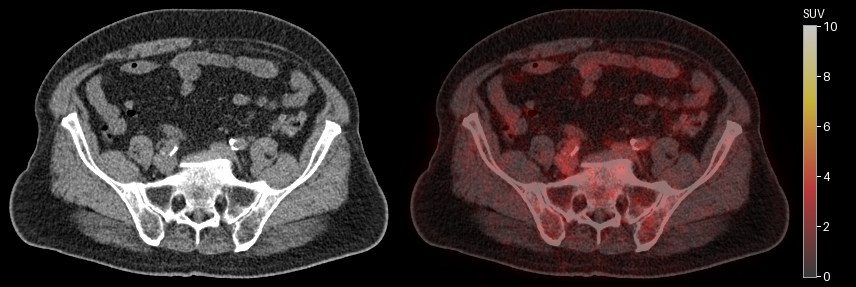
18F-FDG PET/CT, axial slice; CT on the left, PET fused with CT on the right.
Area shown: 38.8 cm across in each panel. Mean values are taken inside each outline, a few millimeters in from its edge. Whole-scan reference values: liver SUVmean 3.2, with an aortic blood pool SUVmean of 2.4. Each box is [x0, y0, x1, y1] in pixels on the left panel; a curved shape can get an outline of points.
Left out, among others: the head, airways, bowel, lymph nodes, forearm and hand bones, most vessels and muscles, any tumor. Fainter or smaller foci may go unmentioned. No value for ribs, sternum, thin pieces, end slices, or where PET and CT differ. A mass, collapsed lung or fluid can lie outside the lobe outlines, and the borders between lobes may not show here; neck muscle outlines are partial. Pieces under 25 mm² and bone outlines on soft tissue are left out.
Pelvis.
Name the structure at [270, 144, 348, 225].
Left gluteus medius, SUVmean 0.8.
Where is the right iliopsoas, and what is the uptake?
At [86, 131, 154, 180]; SUVmean 0.9.
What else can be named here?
Right iliac artery: [159, 138, 177, 154]
Right gluteus minimus: [64, 134, 86, 170]
Left ilium: outline 327,120 337,124 340,131 332,138 319,165 278,201 254,242 246,250 235,251 233,232 236,223 246,217 261,199 266,190 264,183 269,188 282,189 299,177 320,143; SUVmean 1.7
Left gluteus maximus: [259, 220, 323, 253]; SUVmean 0.7
Left deep back muscles: [203, 229, 229, 253]; SUVmean 0.9
Left iliac vein: [212, 141, 238, 162]
Right deep back muscles: [166, 224, 191, 250]; SUVmean 1.0
Left iliac artery: [230, 138, 248, 150]
Right iliac vein: [153, 154, 171, 170]; SUVmean 2.8, similar to the liver
Left iliopsoas: [249, 124, 322, 183]; SUVmean 0.9
Right gluteus maximus: [70, 211, 135, 248]; SUVmean 0.6
Sacrum: [139, 158, 265, 239]; SUVmean 1.7
Right ilium: outline 72,112 77,115 89,153 98,167 121,183 138,183 138,194 143,202 155,217 160,217 163,236 157,245 147,244 121,195 82,160 72,134 62,125 62,118; SUVmean 1.5
Right gluteus medius: [50, 141, 128, 219]; SUVmean 0.8